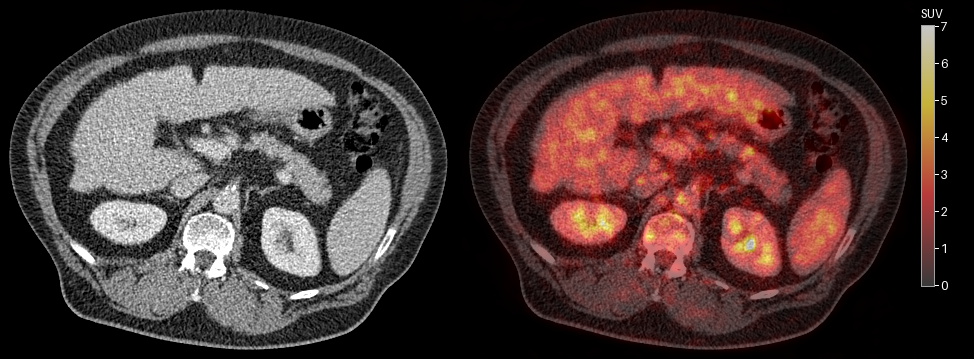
[18F]FDG PET/CT, axial view; left: CT; right: fused PET/CT.
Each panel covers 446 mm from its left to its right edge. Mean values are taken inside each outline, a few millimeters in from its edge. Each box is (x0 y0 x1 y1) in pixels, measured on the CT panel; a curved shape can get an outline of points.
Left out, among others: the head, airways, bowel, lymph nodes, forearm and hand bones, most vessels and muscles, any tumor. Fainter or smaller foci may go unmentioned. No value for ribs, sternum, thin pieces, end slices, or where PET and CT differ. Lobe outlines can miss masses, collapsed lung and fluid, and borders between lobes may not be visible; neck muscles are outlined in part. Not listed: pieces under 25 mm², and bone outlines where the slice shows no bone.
Abdominal level.
Left adrenal gland at (258 186 277 195). Right adrenal gland at (162 193 178 203). Left kidney (261 207 320 275): SUVmean about 2.9. Right kidney (90 199 166 243): SUVmean about 3.4. Liver, (70 66 332 194), SUVmean about 2.4. Pancreas, outline 259,132 275,136 294,152 306,156 310,164 324,173 330,187 330,197 326,202 310,200 291,180 290,173 284,169 285,164 278,158 270,157 258,148 248,148 250,136, SUVmean about 1.8. The spleen is at (327 169 390 274), SUVmean about 2.4. Stomach, (278 106 330 142) and (258 112 269 115), SUVmean about 2.1; in or next to it: peak SUV 4.2 in this picture. Aorta, (213 189 240 214), SUVmean about 2.7. The inferior vena cava is at (171 172 206 197), SUVmean about 2.0. Portal and splenic vein (191 138 229 158) and (276 170 290 183): SUVmean about 2.6. The left deep back muscles are at (207 278 278 329), SUVmean about 0.7. The right deep back muscles are at (110 269 192 315), SUVmean about 0.7. Right psoas: (174 238 178 246). Vertebrae (parts of two levels) (179 213 233 279) and (187 264 192 269) and (208 267 220 275): SUVmean about 2.8. The right rib is at (71 243 93 262). Left ribs: (376 230 395 257) and (256 281 268 289) and (291 289 318 298).
Increased uptake in or close to the left kidney lies at (271 221 280 232), (274 235 295 251) and (299 253 310 262); highest among them: peak over SUV 7, where the scale ends. Increased uptake in or close to the right kidney lies at (113 208 151 234); peak SUV 6.7 in this picture.